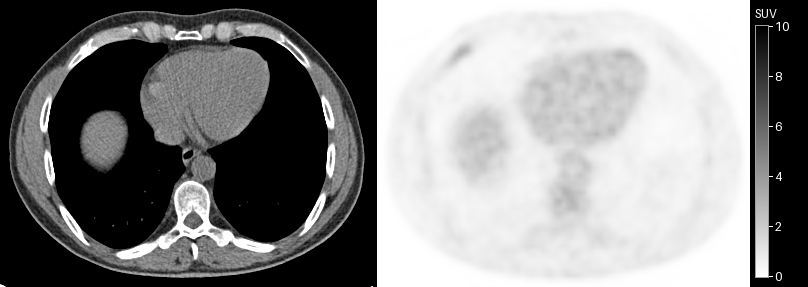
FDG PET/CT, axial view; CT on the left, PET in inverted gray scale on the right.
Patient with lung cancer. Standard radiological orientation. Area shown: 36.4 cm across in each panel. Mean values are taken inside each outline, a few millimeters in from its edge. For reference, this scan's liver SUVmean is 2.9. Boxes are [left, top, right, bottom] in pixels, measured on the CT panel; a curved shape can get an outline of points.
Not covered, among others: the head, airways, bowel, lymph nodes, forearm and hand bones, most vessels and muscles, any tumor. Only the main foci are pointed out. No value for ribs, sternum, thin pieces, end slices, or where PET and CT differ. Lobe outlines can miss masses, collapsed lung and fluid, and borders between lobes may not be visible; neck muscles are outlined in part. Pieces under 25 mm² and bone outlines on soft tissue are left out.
Lower chest and upper abdomen.
Liver at [86, 115, 122, 157]. Left lower lobe, [210, 109, 326, 240] and [272, 72, 295, 91], SUVmean 0.5, well below the liver. Right lower lobe [52, 112, 183, 248]: SUVmean 0.6, well below the liver. Right middle lobe [49, 40, 166, 143]: SUVmean 0.4, well below the liver. Left upper lobe outline 249,37 274,41 299,61 319,97 322,113 286,108 265,119 255,120 269,96 270,84 279,84 289,92 290,89 295,91 296,86 293,86 293,78 283,71 276,71 272,77 269,61 254,48 232,42: SUVmean 0.4, well below the liver. Myocardium, outline 236,49 252,49 268,61 271,71 268,96 262,110 243,133 226,142 212,142 196,130 192,107 219,61, SUVmean 1.9, below the liver. The right atrium is at [141, 89, 188, 139], SUVmean 2.0, below the liver. Left ventricle, [204, 55, 263, 131], SUVmean 2.0, below the liver. The right ventricle is at [153, 49, 232, 111], SUVmean 2.0, below the liver. The aorta is at [190, 155, 215, 180], SUVmean 1.9, below the liver. The inferior vena cava is at [155, 131, 183, 145]. Left deep back muscles [199, 238, 248, 263]: SUVmean 0.7. Right deep back muscles, [147, 240, 189, 263], SUVmean 0.7. Sternum at [173, 31, 201, 39]. The vertebrae (parts of two levels) are at [161, 181, 228, 248] and [192, 243, 197, 256], SUVmean 2.1. The right ribs are at [69, 43, 97, 68] and [41, 98, 49, 133] and [46, 152, 54, 185] and [61, 208, 89, 245] and outline 161,235 158,244 152,250 140,256 121,257 118,254 137,248 141,244 151,243. The left ribs are at [280, 35, 309, 66] and [323, 97, 332, 128] and [326, 146, 334, 177] and [300, 195, 323, 236] and outline 225,230 236,237 253,243 266,244 272,248 266,251 256,251 239,247 230,241.